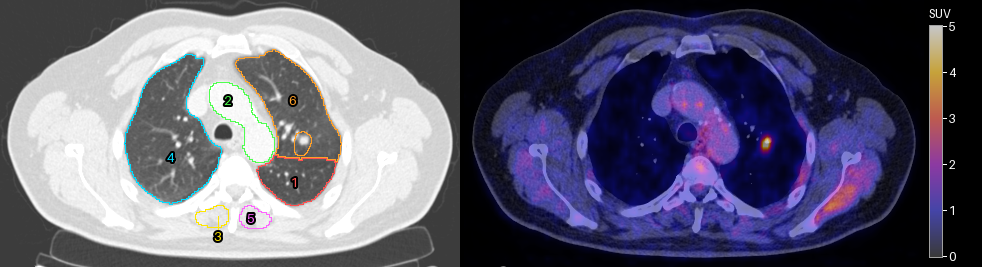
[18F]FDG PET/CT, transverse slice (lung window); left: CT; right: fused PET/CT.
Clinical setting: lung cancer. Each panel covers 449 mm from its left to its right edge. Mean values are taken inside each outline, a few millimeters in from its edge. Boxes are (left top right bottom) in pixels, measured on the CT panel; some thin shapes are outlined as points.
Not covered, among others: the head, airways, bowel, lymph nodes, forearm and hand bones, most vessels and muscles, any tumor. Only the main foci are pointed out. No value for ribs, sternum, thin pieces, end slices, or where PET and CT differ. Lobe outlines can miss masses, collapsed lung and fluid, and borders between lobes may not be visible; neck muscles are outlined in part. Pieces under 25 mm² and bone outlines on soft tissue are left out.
Chest.
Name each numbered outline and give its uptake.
1: left lower lobe, SUVmean 0.5
2: aorta, SUVmean 1.5
3: right deep back muscles, SUVmean 0.9
4: right upper lobe, SUVmean 0.5
5: left deep back muscles, SUVmean 1.0
6: left upper lobe, SUVmean 0.5
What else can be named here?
Left scapula: outline 381,152 395,153 396,158 381,169 374,190 352,212 349,220 351,228 327,235 326,232 375,185 379,169 378,155; SUVmean 1.0
Right scapula: outline 69,144 82,146 81,172 86,183 113,212 131,223 129,228 104,222 105,208 83,183 77,160 65,152; SUVmean 1.0
Sternum: (212 34 248 56)
Vertebrae (parts of two levels): (219 156 253 184) and (199 183 230 209) and (240 190 252 201) and (254 202 269 210) and (228 208 238 232)
Right ribs: (152 54 172 71) and (113 132 123 157) and outline 215,175 218,179 217,187 194,210 169,216 158,213 162,209 190,200 and (122 180 137 201)
Left ribs: (287 51 320 85) and (342 134 349 164) and outline 254,179 263,191 297,214 289,216 275,213 271,206 251,189 250,185 and (322 186 340 207)
Focal uptake in the left lung field, in or next to the left upper lobe, at (298 137 305 148): peak above SUV 5, the top of the scale.